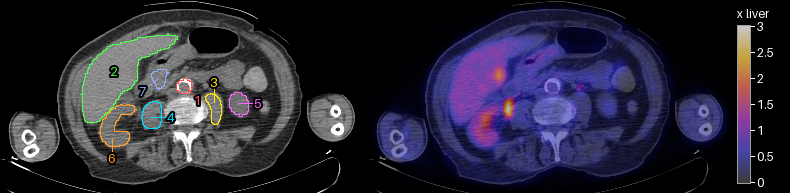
FDG PET/CT, axial view; CT on the left, PET fused with CT on the right.
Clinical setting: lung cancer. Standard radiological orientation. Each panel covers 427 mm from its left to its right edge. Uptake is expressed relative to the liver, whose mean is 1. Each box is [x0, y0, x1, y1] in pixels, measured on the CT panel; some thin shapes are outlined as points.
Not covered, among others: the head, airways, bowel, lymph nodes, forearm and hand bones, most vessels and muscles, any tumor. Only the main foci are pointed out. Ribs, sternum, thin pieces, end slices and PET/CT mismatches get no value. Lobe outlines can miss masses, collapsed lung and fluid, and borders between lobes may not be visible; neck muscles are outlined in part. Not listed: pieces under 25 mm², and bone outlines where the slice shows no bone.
Abdomen.
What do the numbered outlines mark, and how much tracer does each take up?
1: aorta
2: liver, mean uptake on this slice 1.0 times the whole liver's mean
3: left psoas, mean uptake 0.3 times the liver's
4: right psoas, mean uptake 0.5 times the liver's
5: left kidney
6: right kidney, mean uptake 1.3 times the liver's
7: pancreas, mean uptake 0.6 times the liver's
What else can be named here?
Left deep back muscles: [193, 136, 237, 164]; mean uptake 0.3 times the liver's
Right deep back muscles: [139, 143, 183, 171]; mean uptake 0.3 times the liver's
Vertebra: [165, 98, 206, 123] and outline 192,132 196,132 197,135 190,143 191,159 188,161 184,143 181,139 177,139 175,134 182,133 187,137
Increased uptake in or close to the right kidney lies at [137, 100, 143, 115]; peak over 3 x liver, where the scale ends.